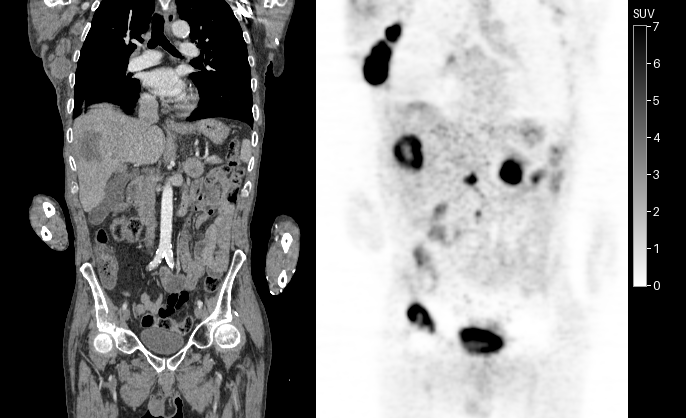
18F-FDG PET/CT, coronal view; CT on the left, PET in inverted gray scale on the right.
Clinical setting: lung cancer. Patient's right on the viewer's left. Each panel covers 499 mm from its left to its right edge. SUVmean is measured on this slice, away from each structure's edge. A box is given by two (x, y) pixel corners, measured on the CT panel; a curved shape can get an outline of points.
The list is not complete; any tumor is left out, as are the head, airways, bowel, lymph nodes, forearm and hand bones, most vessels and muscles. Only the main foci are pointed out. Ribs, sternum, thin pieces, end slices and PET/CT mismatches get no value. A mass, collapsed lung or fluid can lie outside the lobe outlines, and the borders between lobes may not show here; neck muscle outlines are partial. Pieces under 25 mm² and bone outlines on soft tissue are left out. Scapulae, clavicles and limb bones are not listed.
The plane lies in the middle of the trunk.
Outlined structures:
Gallbladder: (89, 175)-(126, 223); mean SUV 1.1
Liver: (73, 103)-(164, 211); mean SUV 1.6
Lower lobe of the left lung: (186, 79)-(252, 127); mean SUV 0.3
Lower lobe of the right lung: (82, 79)-(139, 112); mean SUV 0.4
Middle lobe of the right lung: (73, 66)-(129, 116); mean SUV 0.6
Upper lobe of the left lung: (176, 0)-(249, 93); mean SUV 0.3
Upper lobe of the right lung: (76, 0)-(153, 72); mean SUV 0.4
Pancreas: (207, 156)-(221, 163)
Spleen: (240, 139)-(249, 160); mean SUV 2.2
Stomach with its contents: (179, 118)-(229, 144); mean SUV 2.1
Heart muscle: (176, 94)-(196, 112)
Left atrium: (143, 68)-(184, 100); mean SUV 1.3
Right atrium: (141, 92)-(154, 105)
Aorta: (158, 184)-(171, 249) and (171, 21)-(189, 37); mean SUV 1.3 outside the focus
Left iliac or femoral artery: (164, 248)-(172, 266) and (197, 300)-(201, 307)
Right iliac or femoral artery: (148, 250)-(164, 268) and (122, 303)-(126, 309)
Left iliac or femoral vein: (194, 306)-(201, 318)
Right iliac or femoral vein: (122, 310)-(129, 320)
IVC: (138, 98)-(158, 127) and (143, 176)-(154, 219) and (145, 223)-(154, 245); mean SUV 1.0 outside the focus
Portal or splenic vein: (204, 156)-(213, 160)
Pulmonary artery: (129, 49)-(160, 69) and (180, 43)-(196, 56); mean SUV 1.6
Left gluteus medius: (241, 268)-(259, 324); mean SUV 0.5
Right gluteus medius: (74, 295)-(83, 322); mean SUV 0.3
Left gluteus minimus: outline (235, 278) (240, 280) (241, 307) (252, 325) (251, 330) (247, 328) (246, 323) (232, 303) (232, 283); mean SUV 0.4
Right gluteus minimus: (82, 280)-(92, 324); mean SUV 0.4
Left iliopsoas muscle: outline (220, 284) (217, 301) (211, 313) (206, 316) (202, 315) (202, 308) (206, 300) (213, 296) and (220, 348)-(238, 365); mean SUV 0.4
Right iliopsoas muscle: (103, 293)-(121, 324) and (92, 355)-(107, 369); mean SUV 0.7
Left pelvic bone: outline (235, 250) (241, 250) (245, 258) (231, 280) (231, 288) (229, 289) (229, 313) (231, 314) (231, 319) (218, 324) (213, 329) (212, 339) (208, 345) (197, 347) (191, 344) (188, 346) (184, 356) (175, 368) (169, 369) (167, 359) (188, 343) (197, 325) (216, 309) (218, 297) (229, 273); mean SUV 0.5
Right pelvic bone: outline (83, 263) (89, 263) (92, 268) (93, 276) (106, 306) (107, 321) (118, 329) (120, 327) (128, 329) (146, 350) (163, 359) (164, 367) (160, 371) (155, 369) (142, 351) (139, 349) (129, 353) (122, 351) (116, 346) (115, 340) (109, 334) (98, 328) (92, 288) (80, 271); mean SUV 0.9 outside the focus
Vertebra: (159, 0)-(168, 7)
Right ribs: (91, 1)-(98, 10) and (80, 23)-(90, 39) and (73, 51)-(79, 61) and (69, 73)-(74, 86) and (68, 98)-(73, 112) and (66, 128)-(71, 142) and (69, 156)-(75, 170) and (71, 182)-(75, 190)
Left ribs: (233, 11)-(241, 20) and (243, 32)-(248, 42) and (247, 56)-(253, 65) and (251, 79)-(255, 91) and (252, 105)-(258, 120) and (252, 132)-(257, 145) and (247, 158)-(252, 170) and (243, 182)-(249, 193)
An area of increased uptake lies in the chest, right of the midline, next to the upper lobe of the right lung, covering (46, 21)-(85, 86); peak above the display maximum of SUV 7. A focus of increased uptake lies at the edge of the right pelvic bone, at (91, 302)-(117, 331); peak above the display maximum of SUV 7. Focal uptake at the edge of the IVC, at (147, 172)-(160, 184): peak above the display maximum of SUV 7. Focal uptake in the aorta, at (160, 212)-(163, 214): SUV up to 4.7 here. A focus of increased uptake lies at the level of the chest, 18 cm right of the midline, at (51, 7)-(55, 10); SUV up to 2.8 here.
There is also increased uptake at (216, 173)-(223, 182), (100, 252)-(105, 263) and (120, 208)-(123, 211) (highest among them: SUV up to 6.5 here), outside the named organs. Uptake is also increased at (143, 326)-(187, 354), (77, 134)-(106, 169) and (183, 158)-(206, 184) (highest among them: peak above the display maximum of SUV 7).